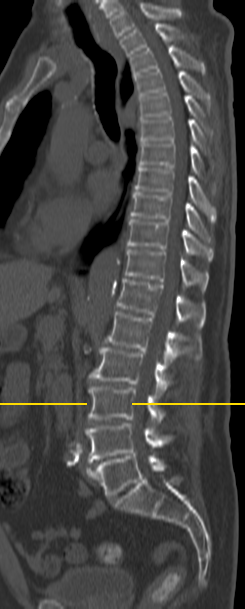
Sagittal CT along the spine; the yellow line, broken over the vertebra, marks the level of the next picture.
Level: L3.
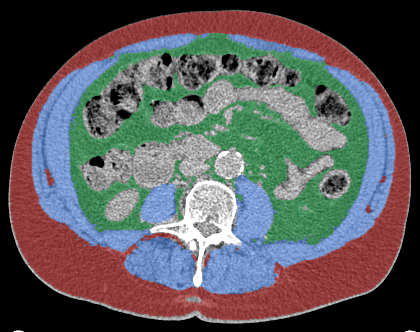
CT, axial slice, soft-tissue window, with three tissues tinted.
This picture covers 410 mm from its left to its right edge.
Body composition at L3:
Green: visceral fat, 211 cm²
Red: subcutaneous fat, 279 cm²
Blue: skeletal muscle, 226 cm²